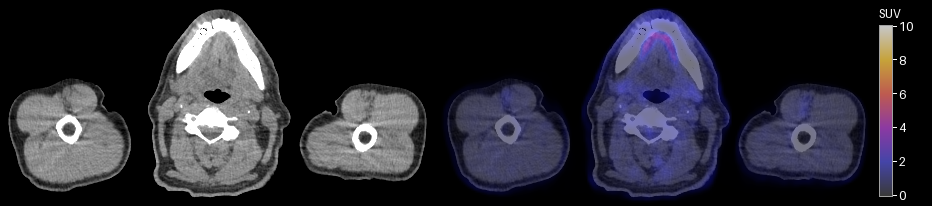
PET/CT with FDG, transverse slice; left: CT; right: fused PET/CT.
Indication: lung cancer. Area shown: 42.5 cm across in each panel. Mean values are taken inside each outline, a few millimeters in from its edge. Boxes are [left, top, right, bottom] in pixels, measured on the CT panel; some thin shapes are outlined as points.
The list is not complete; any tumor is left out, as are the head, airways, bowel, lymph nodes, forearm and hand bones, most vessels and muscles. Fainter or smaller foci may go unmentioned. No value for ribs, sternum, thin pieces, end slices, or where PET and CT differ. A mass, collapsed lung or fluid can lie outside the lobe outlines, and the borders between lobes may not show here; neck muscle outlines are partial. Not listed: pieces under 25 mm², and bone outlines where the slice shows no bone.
Level of the middle cervical spine.
Anatomy and uptake:
- Left humerus: [352, 124, 376, 151]; SUVmean 0.4
- Right humerus: [56, 115, 80, 143]; SUVmean 0.5
- Cervical vertebra: [184, 108, 237, 142]
Focal uptake at the level of the middle of the neck, over 4 cm in front of the spine, near the midline, at [204, 32, 235, 59]: peak SUV 3.8 in this picture.